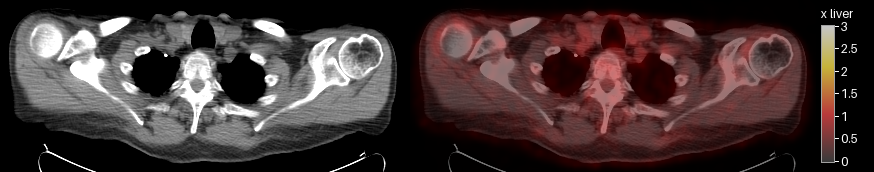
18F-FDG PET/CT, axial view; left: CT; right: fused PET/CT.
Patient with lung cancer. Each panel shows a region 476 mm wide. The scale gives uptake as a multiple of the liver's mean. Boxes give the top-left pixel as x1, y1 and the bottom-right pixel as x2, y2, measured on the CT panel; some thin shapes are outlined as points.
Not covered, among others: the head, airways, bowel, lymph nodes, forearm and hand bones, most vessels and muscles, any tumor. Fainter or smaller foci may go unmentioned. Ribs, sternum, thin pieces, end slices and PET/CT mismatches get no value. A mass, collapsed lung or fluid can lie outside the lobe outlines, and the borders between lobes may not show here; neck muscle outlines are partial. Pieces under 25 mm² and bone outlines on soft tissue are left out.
The slice passes through the thoracic inlet.
Outlined structures:
Left upper lobe: x1=219 y1=56 x2=263 y2=102; mean uptake 0.3 times the liver's
Right upper lobe: x1=133 y1=52 x2=178 y2=94; mean uptake 0.2 times the liver's
Left thyroid lobe: x1=213 y1=25 x2=223 y2=39
Right thyroid lobe: x1=183 y1=25 x2=193 y2=43
Left deep back muscles: x1=201 y1=105 x2=222 y2=129; mean uptake 0.5 times the liver's
Right deep back muscles: x1=168 y1=98 x2=192 y2=128; mean uptake 0.4 times the liver's
Left clavicle: x1=255 y1=20 x2=282 y2=35
Right clavicle: x1=101 y1=18 x2=128 y2=34
Left humerus: x1=338 y1=34 x2=382 y2=78; mean uptake 0.2 times the liver's
Right humerus: x1=29 y1=22 x2=63 y2=58; mean uptake 0.2 times the liver's
Left scapula: outline 328,38 335,39 328,46 326,54 337,61 340,68 349,77 348,82 341,86 329,86 311,100 294,108 278,112 278,114 267,119 256,130 261,121 288,105 305,98 312,91 315,77 312,52 317,44; mean uptake 0.4 times the liver's
Right scapula: outline 80,29 93,35 95,45 77,55 84,58 92,54 105,61 107,64 98,73 99,84 128,105 141,123 119,102 75,76 69,69 69,59 58,60 64,43; mean uptake 0.3 times the liver's
Vertebrae (parts of three levels): x1=183 y1=58 x2=210 y2=78 and outline 185,81 196,94 207,82 215,91 200,109 194,132 191,132 194,115 191,103 180,95 173,96 and x1=214 y1=106 x2=223 y2=115; mean uptake 0.7 times the liver's
Right ribs: x1=135 y1=47 x2=149 y2=55 and x1=121 y1=63 x2=131 y2=74 and x1=173 y1=78 x2=181 y2=89 and x1=123 y1=82 x2=137 y2=93 and x1=149 y1=106 x2=159 y2=109
Left ribs: x1=250 y1=54 x2=264 y2=64 and x1=264 y1=75 x2=277 y2=86 and x1=213 y1=78 x2=219 y2=88 and x1=260 y1=95 x2=274 y2=104 and x1=222 y1=105 x2=257 y2=116